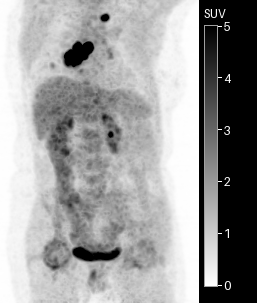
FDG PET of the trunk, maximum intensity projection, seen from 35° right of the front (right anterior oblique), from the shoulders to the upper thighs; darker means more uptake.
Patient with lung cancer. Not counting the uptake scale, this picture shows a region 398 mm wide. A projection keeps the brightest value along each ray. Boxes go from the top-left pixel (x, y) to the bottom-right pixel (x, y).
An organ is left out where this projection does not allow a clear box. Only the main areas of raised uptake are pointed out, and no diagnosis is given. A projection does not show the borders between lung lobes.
Liver, (31, 76) to (125, 144), around SUV 2.5 as projected. Left kidney (96, 107) to (125, 156): peak above the display maximum of SUV 5. The right kidney is at (44, 113) to (79, 164), SUV up to 4.6 here. Bladder (70, 238) to (122, 263): peak above the display maximum of SUV 5.
Increased uptake in the chest, right of the midline covers (63, 40) to (95, 68) (peak above the display maximum of SUV 5). A focus of increased uptake lies in the lower neck or upper chest, near the midline, at (98, 13) to (110, 23); peak above the display maximum of SUV 5.